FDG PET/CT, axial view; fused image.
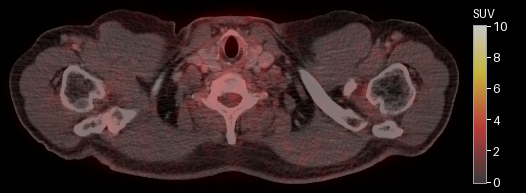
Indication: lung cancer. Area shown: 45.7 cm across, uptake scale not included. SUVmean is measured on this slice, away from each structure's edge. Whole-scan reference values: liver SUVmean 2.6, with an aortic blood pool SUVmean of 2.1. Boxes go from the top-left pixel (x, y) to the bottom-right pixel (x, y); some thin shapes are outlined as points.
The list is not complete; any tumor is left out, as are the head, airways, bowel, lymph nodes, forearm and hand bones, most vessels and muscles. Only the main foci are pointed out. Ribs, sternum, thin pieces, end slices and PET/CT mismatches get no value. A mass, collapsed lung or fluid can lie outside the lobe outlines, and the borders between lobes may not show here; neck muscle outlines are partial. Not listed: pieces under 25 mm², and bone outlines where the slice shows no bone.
Level of the lower cervical spine.
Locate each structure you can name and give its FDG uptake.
The left thyroid lobe is at (245, 46) to (261, 68). The right thyroid lobe is at (199, 49) to (220, 70). Left deep back muscles (part), (239, 110) to (267, 137), SUVmean about 0.9. Right deep back muscles (part), (193, 109) to (223, 135), SUVmean about 0.9. Left clavicle, outline (300, 70) (307, 72) (331, 101) (356, 113) (366, 124) (353, 130) (330, 116) (311, 95), SUVmean about 0.6. Right clavicle (107, 107) to (136, 132) and (154, 78) to (160, 92): SUVmean about 0.9. Left humerus, (366, 63) to (415, 116), SUVmean about 0.4. Right humerus, (60, 65) to (105, 114), SUVmean about 0.5. The left scapula is at (373, 117) to (401, 137) and (343, 79) to (355, 95), SUVmean about 0.5. Right scapula, (75, 109) to (108, 135), SUVmean about 0.7. Cervical vertebra, outline (227, 75) (243, 79) (247, 93) (267, 93) (266, 97) (257, 98) (236, 116) (233, 143) (227, 138) (225, 116) (218, 109) (191, 97) (194, 93) (209, 95) (211, 84), SUVmean about 1.6.